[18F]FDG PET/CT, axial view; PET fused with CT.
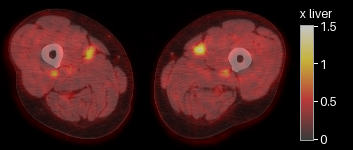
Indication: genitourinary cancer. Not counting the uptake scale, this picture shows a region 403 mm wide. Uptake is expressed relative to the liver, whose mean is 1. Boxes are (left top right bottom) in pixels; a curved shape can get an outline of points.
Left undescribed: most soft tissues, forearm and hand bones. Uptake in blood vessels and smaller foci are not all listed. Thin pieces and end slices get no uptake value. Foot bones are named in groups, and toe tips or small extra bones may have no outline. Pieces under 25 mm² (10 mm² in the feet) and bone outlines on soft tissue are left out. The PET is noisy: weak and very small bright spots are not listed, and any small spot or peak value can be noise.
The slice passes through the thighs.
Anatomy and uptake:
Left femur: (228 47 251 71); about 0.2 x liver
Right femur: (41 43 63 67); about 0.2 x liver